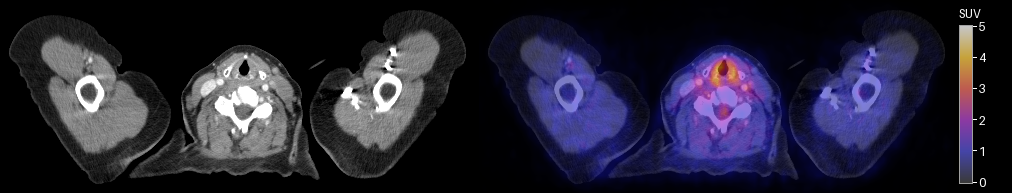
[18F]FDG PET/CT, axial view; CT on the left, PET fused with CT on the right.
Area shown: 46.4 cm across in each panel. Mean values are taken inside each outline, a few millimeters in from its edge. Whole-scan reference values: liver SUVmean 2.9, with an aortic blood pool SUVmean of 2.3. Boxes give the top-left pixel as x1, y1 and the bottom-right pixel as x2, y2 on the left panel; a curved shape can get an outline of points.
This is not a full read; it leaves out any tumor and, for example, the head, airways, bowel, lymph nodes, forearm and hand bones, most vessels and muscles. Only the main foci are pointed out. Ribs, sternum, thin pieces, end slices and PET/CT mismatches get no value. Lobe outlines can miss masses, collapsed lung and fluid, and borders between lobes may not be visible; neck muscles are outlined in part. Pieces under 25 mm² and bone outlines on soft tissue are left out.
Level of the middle cervical spine.
Left humerus x1=373 y1=68 x2=401 y2=112: SUVmean about 1.0. Right humerus x1=76 y1=75 x2=103 y2=112: SUVmean about 0.9. The cervical vertebrae (parts of two levels) are at x1=238 y1=87 x2=257 y2=103 and outline 235,92 235,97 240,103 232,100 232,109 239,121 245,121 241,126 238,126 228,114 222,114 216,109 219,96 231,101 and x1=253 y1=102 x2=271 y2=115 and x1=242 y1=113 x2=266 y2=131.